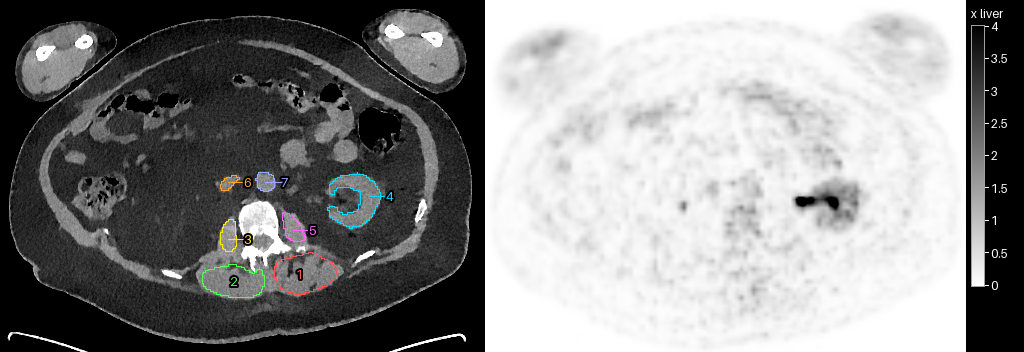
18F-FDG PET/CT, axial view; left: CT; right: PET, darker meaning more uptake.
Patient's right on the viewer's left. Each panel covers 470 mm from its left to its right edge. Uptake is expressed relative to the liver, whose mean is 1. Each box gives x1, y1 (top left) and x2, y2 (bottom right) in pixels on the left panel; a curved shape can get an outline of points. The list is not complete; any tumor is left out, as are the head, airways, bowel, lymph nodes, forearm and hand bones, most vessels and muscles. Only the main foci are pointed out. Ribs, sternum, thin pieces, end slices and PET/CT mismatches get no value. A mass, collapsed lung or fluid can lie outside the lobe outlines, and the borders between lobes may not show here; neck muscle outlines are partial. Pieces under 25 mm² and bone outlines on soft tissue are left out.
Abdominal level.
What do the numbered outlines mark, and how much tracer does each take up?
1: left deep back muscles, mean uptake 0.3 times the liver's
2: right deep back muscles, mean uptake 0.3 times the liver's
3: right psoas, mean uptake 0.1 times the liver's
4: left kidney, mean uptake 1.4 times the liver's
5: left psoas, mean uptake 0.2 times the liver's
6: inferior vena cava
7: aorta, mean uptake 0.7 times the liver's
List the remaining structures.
Vertebra: x1=238 y1=201 x2=280 y2=269; mean uptake 0.9 times the liver's
Right rib: x1=162 y1=270 x2=181 y2=278
Left ribs: x1=416 y1=201 x2=426 y2=221 and x1=356 y1=250 x2=373 y2=261
On PET there is increased uptake at x1=310 y1=190 x2=355 y2=216, in or next to the left kidney (peak over 4 x liver, where the scale ends).